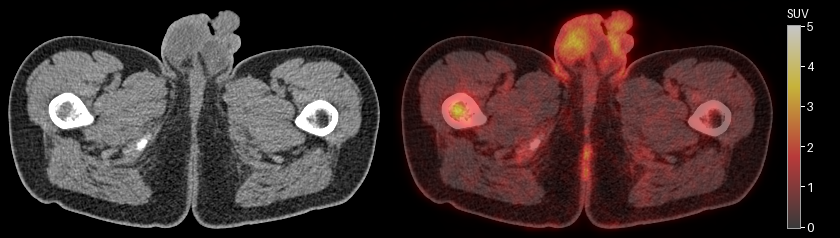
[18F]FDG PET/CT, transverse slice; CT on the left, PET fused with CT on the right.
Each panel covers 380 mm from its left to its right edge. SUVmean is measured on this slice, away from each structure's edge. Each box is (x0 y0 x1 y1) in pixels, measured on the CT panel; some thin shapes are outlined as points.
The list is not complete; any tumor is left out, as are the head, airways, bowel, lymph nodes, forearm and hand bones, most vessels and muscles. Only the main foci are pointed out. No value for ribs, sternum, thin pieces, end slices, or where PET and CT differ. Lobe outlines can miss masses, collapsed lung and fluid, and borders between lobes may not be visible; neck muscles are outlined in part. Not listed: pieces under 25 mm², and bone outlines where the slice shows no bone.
Upper thighs.
Anatomy and uptake:
Left gluteus maximus: (238 148 331 205); SUVmean 0.7
Right gluteus maximus: (48 140 147 201); SUVmean 0.6
Right ischium: (137 139 147 148)
Left femur: (295 100 337 135); SUVmean 1.1
Right femur: (49 93 93 128); SUVmean 2.1